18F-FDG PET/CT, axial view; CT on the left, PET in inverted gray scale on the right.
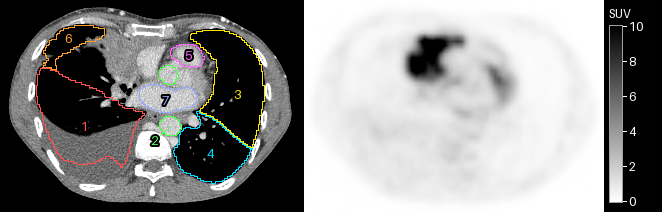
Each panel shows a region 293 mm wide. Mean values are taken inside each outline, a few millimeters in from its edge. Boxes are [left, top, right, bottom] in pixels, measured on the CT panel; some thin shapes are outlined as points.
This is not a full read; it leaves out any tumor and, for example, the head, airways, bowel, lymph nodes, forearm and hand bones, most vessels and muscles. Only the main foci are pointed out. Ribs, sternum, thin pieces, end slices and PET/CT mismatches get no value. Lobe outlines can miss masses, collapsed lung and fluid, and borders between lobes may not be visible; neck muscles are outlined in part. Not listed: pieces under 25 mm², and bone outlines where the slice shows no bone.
Chest.
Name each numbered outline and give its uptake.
1: right lower lobe, SUVmean about 0.9
2: aorta, SUVmean about 1.4
3: left upper lobe, SUVmean about 0.3
4: left lower lobe, SUVmean about 0.5
5: right ventricle, SUVmean about 1.5
6: right upper lobe
7: left atrium, SUVmean about 1.5
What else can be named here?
Right middle lobe: [56, 39, 115, 96] and [62, 157, 119, 180]; SUVmean about 0.7
Myocardium: [185, 67, 212, 98]; peak SUV 6.4 in this picture
Right atrium: [136, 50, 158, 78]; SUVmean about 2.3
Left ventricle: [179, 73, 192, 87]
Left deep back muscles: [157, 179, 199, 198]; SUVmean about 0.7
Right deep back muscles: [110, 179, 149, 196]; SUVmean about 0.8
Sternum: [131, 24, 166, 35]
Vertebrae (parts of two levels): [136, 131, 170, 160] and [136, 168, 172, 181] and [150, 187, 153, 195]
Right ribs: [71, 17, 84, 23] and [33, 42, 44, 59] and [28, 84, 35, 101] and [36, 119, 41, 136] and [48, 151, 62, 173] and [80, 184, 105, 190]
Left ribs: [211, 22, 221, 27] and [256, 50, 266, 66] and [265, 85, 270, 99] and [260, 111, 266, 129] and [250, 140, 258, 163] and [210, 179, 233, 189]